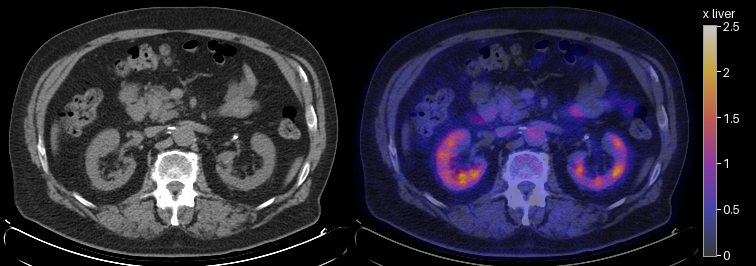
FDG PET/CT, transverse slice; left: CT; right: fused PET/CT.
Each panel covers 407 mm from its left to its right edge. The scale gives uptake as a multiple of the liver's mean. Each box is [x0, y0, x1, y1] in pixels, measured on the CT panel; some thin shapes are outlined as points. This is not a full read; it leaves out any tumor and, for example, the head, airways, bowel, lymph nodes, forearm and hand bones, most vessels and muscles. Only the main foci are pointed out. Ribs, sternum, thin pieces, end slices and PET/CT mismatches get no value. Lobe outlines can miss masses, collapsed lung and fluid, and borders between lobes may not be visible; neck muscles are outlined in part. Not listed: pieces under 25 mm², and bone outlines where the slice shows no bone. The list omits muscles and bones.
Abdomen.
Anatomy and uptake:
- Left kidney: [216, 134, 275, 190]; mean uptake 1.0 times the liver's
- Right kidney: [85, 130, 135, 190]; mean uptake 1.2 times the liver's
- Liver: [51, 125, 57, 152]
- Pancreas: [144, 85, 175, 121]; mean uptake 0.4 times the liver's
- Spleen: [284, 157, 302, 184]
- Aorta: [172, 126, 194, 146]; mean uptake 0.8 times the liver's
- Inferior vena cava: [144, 126, 161, 137]